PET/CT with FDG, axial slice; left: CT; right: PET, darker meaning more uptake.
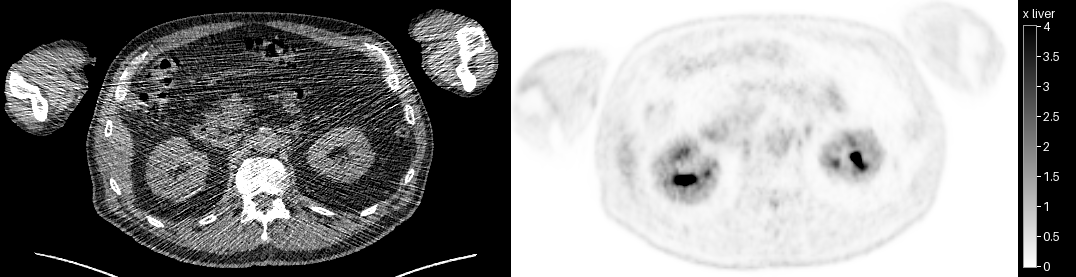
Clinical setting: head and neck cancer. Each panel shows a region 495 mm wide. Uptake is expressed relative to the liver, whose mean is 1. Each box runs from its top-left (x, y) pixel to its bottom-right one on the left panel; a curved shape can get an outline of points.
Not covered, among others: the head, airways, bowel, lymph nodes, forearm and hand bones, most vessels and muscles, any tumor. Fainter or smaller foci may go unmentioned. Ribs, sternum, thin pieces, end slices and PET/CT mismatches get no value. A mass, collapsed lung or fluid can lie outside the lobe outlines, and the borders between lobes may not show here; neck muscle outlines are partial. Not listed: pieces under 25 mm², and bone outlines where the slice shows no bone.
Abdomen.
Anatomy and uptake:
- Left adrenal: (290, 128) to (300, 138)
- Left kidney: (305, 129) to (372, 182); about 1.4 x liver
- Right kidney: (146, 139) to (208, 202); about 2.2 x liver
- Liver: (109, 117) to (137, 202)
- Pancreas: (219, 96) to (244, 130) and (267, 94) to (300, 118); about 0.6 x liver
- Aorta: (250, 129) to (278, 154); about 0.8 x liver
- IVC: (215, 136) to (237, 148)
- Left paraspinal muscles: (274, 212) to (348, 248); about 0.3 x liver
- Right paraspinal muscles: (180, 218) to (258, 249); about 0.3 x liver
- Left humerus: (455, 27) to (485, 90); about 0.2 x liver
- Right humerus: (9, 73) to (47, 121); about 0.5 x liver
- Vertebrae (parts of two levels): (240, 158) to (281, 222) and (274, 199) to (288, 217) and outline (273, 208) (278, 211) (279, 216) (267, 223) (265, 227) (267, 238) (263, 240) (263, 224) (249, 216) (252, 209) (264, 215); about 0.3 x liver
- Right ribs: (116, 85) to (124, 99) and (105, 120) to (111, 135) and (110, 179) to (120, 194) and (200, 215) to (216, 223) and (148, 217) to (164, 226)
- Left ribs: (390, 77) to (398, 89) and (405, 106) to (413, 123) and (405, 169) to (413, 182) and (360, 205) to (376, 215) and (311, 207) to (332, 214)
On PET there is increased uptake at (320, 159) to (328, 167) and (338, 150) to (357, 171), in or next to the left kidney (highest among them: peak above the display maximum of 4 x liver). On PET there is increased uptake at (160, 171) to (189, 190), (163, 147) to (178, 159) and (191, 169) to (199, 178), in or next to the right kidney (highest among them: peak above the display maximum of 4 x liver).